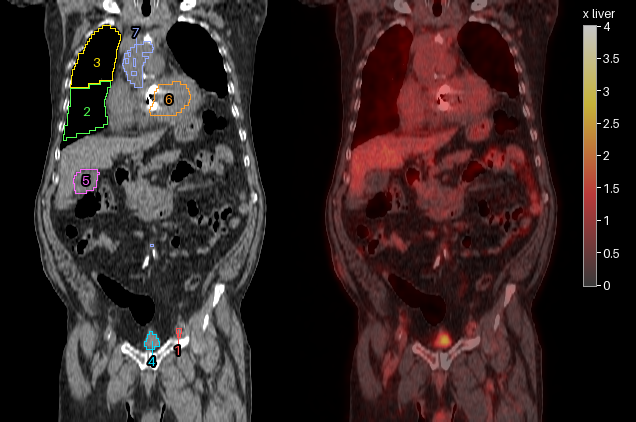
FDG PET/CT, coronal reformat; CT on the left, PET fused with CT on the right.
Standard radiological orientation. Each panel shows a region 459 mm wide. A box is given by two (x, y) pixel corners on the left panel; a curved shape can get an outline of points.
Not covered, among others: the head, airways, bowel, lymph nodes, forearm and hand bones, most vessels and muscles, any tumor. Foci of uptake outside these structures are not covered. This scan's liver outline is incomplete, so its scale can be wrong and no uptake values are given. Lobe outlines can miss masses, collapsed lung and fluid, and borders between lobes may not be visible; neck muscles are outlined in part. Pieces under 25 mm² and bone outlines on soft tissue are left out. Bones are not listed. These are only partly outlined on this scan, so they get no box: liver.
The plane lies in the middle of the trunk.
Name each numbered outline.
1: left external iliac or femoral vein
2: right middle lobe
3: right upper lobe
4: urinary bladder
5: gallbladder
6: left ventricle
7: aorta
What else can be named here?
Right lower lobe: (61, 134)-(83, 146) and (90, 128)-(100, 133)
Left upper lobe: (167, 22)-(227, 96)
Pancreas: (128, 172)-(152, 202) and (143, 150)-(180, 168)
Stomach: (174, 116)-(202, 143)
Left thyroid lobe: (143, 13)-(154, 27)
Right thyroid lobe: (135, 13)-(142, 24)
Myocardium: outline (166, 75) (186, 75) (187, 78) (192, 78) (199, 91) (200, 102) (194, 112) (191, 112) (186, 118) (182, 118) (181, 121) (173, 121) (172, 124) (154, 124) (153, 121) (150, 121) (149, 116) (176, 116) (177, 113) (182, 112) (185, 106) (189, 105) (191, 99) (187, 84) (181, 83) (180, 80) (172, 80) (171, 83) (158, 83) (160, 78) (165, 78)
Left atrium: (148, 100)-(152, 108)
Right atrium: (107, 81)-(138, 130)
Left external iliac or femoral artery: (179, 322)-(184, 327)
Left common iliac artery: (153, 250)-(156, 255)
Right external iliac or femoral artery: (104, 325)-(110, 340)
Right common iliac artery: (143, 253)-(147, 265)
Right external iliac or femoral vein: outline (113, 331) (115, 331) (115, 340) (113, 346) (111, 347) (111, 349) (109, 350) (109, 352) (107, 353) (107, 358) (104, 358) (105, 353) (108, 352) (108, 341) (110, 340) (111, 334) (113, 333)
Portal and splenic vein: (138, 166)-(162, 171)
Pulmonary artery: (145, 56)-(163, 74)
Left gluteus minimus: (217, 316)-(222, 324) and (220, 297)-(223, 302)
Left iliopsoas: (185, 294)-(214, 346) and (200, 344)-(218, 374)
Right iliopsoas: (80, 328)-(97, 355)